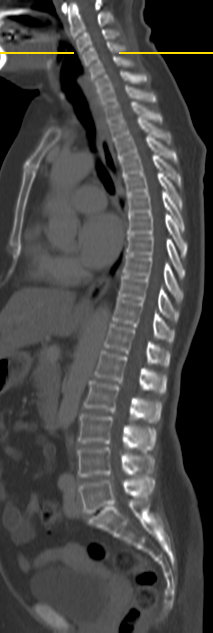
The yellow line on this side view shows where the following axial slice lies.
The line runs through the body of C4.
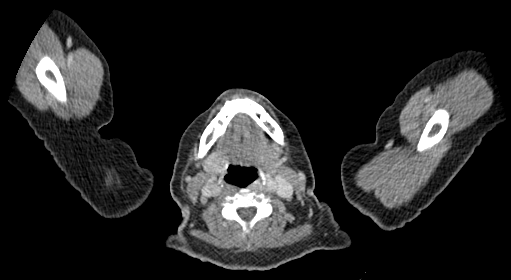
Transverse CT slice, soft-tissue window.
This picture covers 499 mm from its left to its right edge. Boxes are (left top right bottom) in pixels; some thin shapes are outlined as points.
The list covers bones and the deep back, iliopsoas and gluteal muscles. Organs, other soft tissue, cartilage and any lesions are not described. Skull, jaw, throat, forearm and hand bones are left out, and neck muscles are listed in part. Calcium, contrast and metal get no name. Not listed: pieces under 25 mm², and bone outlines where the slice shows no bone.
| Structure | Location |
|---|---|
| C4 vertebra | (221 193 271 232) |
| left humerus | (417 110 448 151) |
| right humerus | (35 55 66 102) |
| left deep back muscles (part) | (257 229 266 238) |